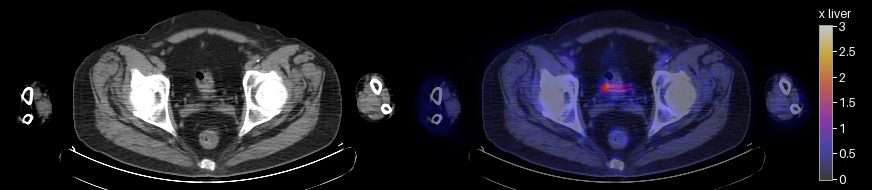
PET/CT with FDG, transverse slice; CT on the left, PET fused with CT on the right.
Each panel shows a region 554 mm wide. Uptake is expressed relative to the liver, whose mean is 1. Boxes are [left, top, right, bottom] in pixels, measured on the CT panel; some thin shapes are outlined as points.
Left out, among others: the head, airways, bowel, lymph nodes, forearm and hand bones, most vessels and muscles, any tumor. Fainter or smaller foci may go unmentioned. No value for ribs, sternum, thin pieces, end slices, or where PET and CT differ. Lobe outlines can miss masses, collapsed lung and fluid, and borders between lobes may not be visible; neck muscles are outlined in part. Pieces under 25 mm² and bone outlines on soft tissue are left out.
The slice passes through the pelvis.
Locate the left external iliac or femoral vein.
At [244, 61, 253, 70].
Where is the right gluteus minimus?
Outline 116,69 119,71 120,77 121,100 135,119 125,115 113,100 111,87.
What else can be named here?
Left hip bone around the acetabulum: [240, 71, 279, 135]; mean uptake 0.5 times the liver's
Left iliopsoas: [255, 48, 289, 71]; mean uptake 0.3 times the liver's
Left gluteus medius: [298, 68, 319, 115]; mean uptake 0.2 times the liver's
Right external iliac or femoral vein: [157, 62, 165, 70]
Right femur: [128, 88, 153, 108]
Left gluteus maximus: outline 315,106 317,117 314,125 298,139 268,154 242,162 232,162 232,158 240,150 276,135; mean uptake 0.3 times the liver's
Right gluteus maximus: outline 100,113 137,133 177,149 188,158 188,164 181,165 150,156 111,140 100,131 97,125 97,117; mean uptake 0.3 times the liver's
Right gluteus medius: [92, 67, 115, 115]; mean uptake 0.3 times the liver's
Left external iliac or femoral artery: [252, 55, 260, 62]
Left gluteus minimus: [287, 69, 303, 112]; mean uptake 0.4 times the liver's
Right external iliac or femoral artery: [151, 57, 158, 63]
Left femur: [256, 80, 287, 109]; mean uptake 0.1 times the liver's
Right ilium and acetabulum: [131, 69, 173, 133]; mean uptake 0.4 times the liver's
Coccyx or lowest sacrum: [201, 160, 214, 169]
Right iliopsoas: [125, 50, 157, 74]; mean uptake 0.4 times the liver's